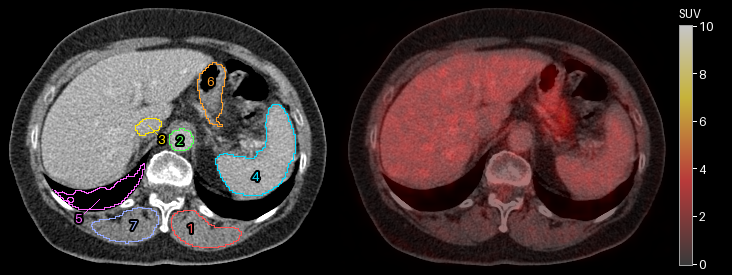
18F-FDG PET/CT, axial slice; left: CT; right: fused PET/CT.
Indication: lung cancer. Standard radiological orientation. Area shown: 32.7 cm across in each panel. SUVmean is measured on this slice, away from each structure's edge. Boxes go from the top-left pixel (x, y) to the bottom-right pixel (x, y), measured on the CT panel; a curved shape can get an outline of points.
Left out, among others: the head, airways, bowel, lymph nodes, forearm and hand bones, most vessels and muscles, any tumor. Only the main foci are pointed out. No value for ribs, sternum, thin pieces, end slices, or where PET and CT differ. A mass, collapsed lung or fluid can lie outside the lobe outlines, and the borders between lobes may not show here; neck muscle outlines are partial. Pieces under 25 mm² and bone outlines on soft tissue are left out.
Level of the lung bases and upper abdomen.
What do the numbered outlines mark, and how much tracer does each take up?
1: left deep back muscles, SUVmean 1.0
2: aorta, SUVmean 1.8, below the liver
3: inferior vena cava, SUVmean 1.7, below the liver
4: spleen, SUVmean 2.0, below the liver
5: right lower lobe
6: stomach, SUVmean 2.3; in or next to it: peak SUV 4.1 in this picture
7: right deep back muscles, SUVmean 0.8
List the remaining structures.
Left adrenal gland: (205, 128) to (213, 144)
Right adrenal gland: (134, 136) to (144, 152)
Liver: (42, 48) to (211, 187); SUVmean 2.4
Left lower lobe: outline (292, 174) (290, 190) (276, 206) (258, 217) (245, 220) (217, 214) (202, 200) (195, 187) (196, 181) (223, 198) (256, 201) (281, 187); SUVmean 0.6, well below the liver
Portal and splenic vein: (134, 82) to (144, 104)
Vertebrae (parts of two levels): (146, 151) to (191, 184) and (149, 193) to (154, 200) and outline (154, 199) (158, 199) (165, 204) (174, 201) (179, 204) (179, 207) (175, 207) (168, 213) (167, 230) (160, 229) (163, 223) (163, 215) (162, 210) (151, 203); SUVmean 1.2
Right ribs: (45, 93) to (51, 98) and (31, 128) to (36, 147) and (52, 193) to (73, 209) and (122, 199) to (133, 206)
Left ribs: (294, 110) to (302, 124) and (300, 154) to (305, 172) and (199, 205) to (211, 215) and (256, 208) to (276, 221)